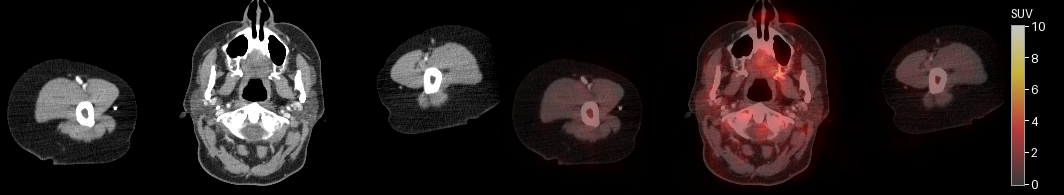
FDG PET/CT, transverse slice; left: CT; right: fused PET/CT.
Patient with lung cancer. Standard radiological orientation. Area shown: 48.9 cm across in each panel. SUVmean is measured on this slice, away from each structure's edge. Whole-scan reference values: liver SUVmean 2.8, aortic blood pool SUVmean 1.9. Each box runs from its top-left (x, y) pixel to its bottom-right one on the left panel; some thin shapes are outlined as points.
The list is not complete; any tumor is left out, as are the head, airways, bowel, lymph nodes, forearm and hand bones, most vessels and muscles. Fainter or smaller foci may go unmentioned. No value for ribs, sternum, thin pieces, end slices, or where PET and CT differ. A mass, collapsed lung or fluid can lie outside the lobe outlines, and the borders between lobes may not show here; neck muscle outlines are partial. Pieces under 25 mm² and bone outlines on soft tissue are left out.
Level of the upper cervical spine.
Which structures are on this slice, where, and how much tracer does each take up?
Anatomy and uptake:
- Left humerus: (424, 68) to (441, 93); mean SUV 1.1
- Right humerus: (76, 101) to (93, 126); mean SUV 1.5
- Cervical vertebrae (parts of two levels): (232, 103) to (277, 128) and (249, 110) to (257, 122) and (218, 113) to (228, 125) and (281, 118) to (288, 123); mean SUV 2.8
Focal uptake at the level of the upper neck, left of the midline, in front of the spine, at (264, 66) to (276, 77): SUV up to 4.5 here. A focus of increased uptake lies at the level of the upper neck, over 4 cm in front of the spine, near the midline, at (252, 57) to (258, 65); SUV up to 4.2 here.